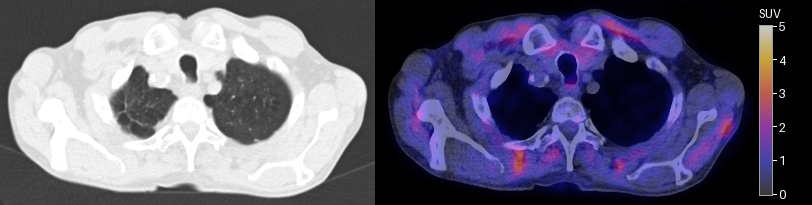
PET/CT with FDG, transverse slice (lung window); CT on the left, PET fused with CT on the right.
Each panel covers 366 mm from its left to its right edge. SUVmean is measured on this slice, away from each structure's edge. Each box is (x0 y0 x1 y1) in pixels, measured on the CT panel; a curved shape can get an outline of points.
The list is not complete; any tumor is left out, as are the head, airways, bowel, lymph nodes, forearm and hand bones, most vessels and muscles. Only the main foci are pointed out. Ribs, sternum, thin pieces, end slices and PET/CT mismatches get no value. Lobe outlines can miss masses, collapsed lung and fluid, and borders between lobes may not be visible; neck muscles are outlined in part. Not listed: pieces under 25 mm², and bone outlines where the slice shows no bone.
Level of the thoracic inlet.
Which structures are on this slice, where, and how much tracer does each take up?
On this slice:
- Left upper lobe: (204 58 291 143); SUVmean 0.3
- Right upper lobe: (111 66 176 137); SUVmean 0.3
- Left thyroid lobe: (190 46 213 70); SUVmean 1.6
- Right thyroid lobe: (166 46 189 73)
- Left deep back muscles: (197 146 228 171); SUVmean 1.1
- Right deep back muscles: (154 144 185 168); SUVmean 1.6
- Left clavicle: (202 23 225 49); SUVmean 1.0
- Right clavicle: (141 25 176 53); SUVmean 0.9
- Left scapula: outline 332,109 336,110 337,116 320,127 316,140 304,155 303,164 312,172 308,180 298,183 292,167 266,168 257,178 250,176 265,163 290,161 299,156 315,135 319,114; SUVmean 0.8
- Right scapula: outline 45,100 59,101 75,127 104,145 109,154 124,164 121,166 124,169 118,170 101,150 93,145 83,145 82,140 74,137 67,140 64,148 66,169 53,167 50,144 55,127 38,115; SUVmean 0.8
- Sternum: (196 22 205 32)
- Vertebrae (parts of two levels): (174 98 205 122) and (194 124 220 150) and (158 126 185 150) and (183 140 196 157); SUVmean 0.9
- Right ribs: (112 64 131 88) and (94 97 113 122) and outline 171,123 170,128 162,134 154,148 134,148 126,145 127,143 154,137
- Left ribs: (234 41 257 62) and (268 58 287 74) and (288 94 302 126) and (206 119 217 131)
There is a focus of increased uptake in the lower neck or upper chest, right of the midline, next to a right rib (peak SUV 3.1 in this picture), at (136 151 143 170). Focal uptake at the level of the lower neck or upper chest, 15 cm left of the midline, at (343 123 349 132): peak SUV 2.7 in this picture.